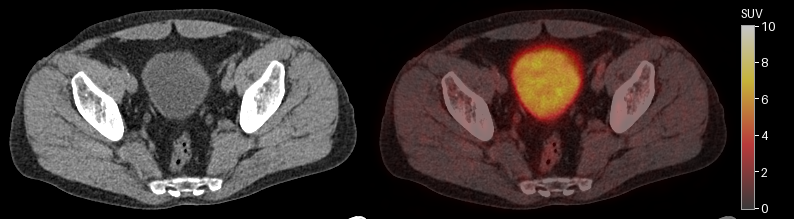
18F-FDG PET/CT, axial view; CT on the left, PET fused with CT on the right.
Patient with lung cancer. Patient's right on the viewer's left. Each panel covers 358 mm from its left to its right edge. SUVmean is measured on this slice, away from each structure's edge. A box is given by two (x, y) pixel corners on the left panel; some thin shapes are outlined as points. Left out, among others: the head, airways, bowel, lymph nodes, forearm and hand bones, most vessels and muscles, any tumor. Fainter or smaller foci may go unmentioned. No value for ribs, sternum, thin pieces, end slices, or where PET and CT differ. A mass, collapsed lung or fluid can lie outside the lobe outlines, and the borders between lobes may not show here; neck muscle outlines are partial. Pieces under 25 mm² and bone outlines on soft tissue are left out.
The slice passes through the pelvis.
Urinary bladder (143, 53)-(208, 114): peak SUV 7.2 in this picture. Left iliac artery: (227, 60)-(236, 72). The right iliac artery is at (121, 66)-(126, 73). The left iliac vein is at (221, 73)-(232, 90). Right iliac vein at (124, 73)-(137, 92). Left gluteus maximus outline (320, 133) (328, 134) (329, 139) (328, 150) (323, 155) (264, 173) (234, 192) (224, 190) (224, 183) (258, 151) (288, 145): SUVmean about 0.5. Right gluteus maximus, (33, 142)-(151, 199), SUVmean about 0.6. Left gluteus medius (261, 62)-(334, 144): SUVmean about 0.7. The right gluteus medius is at outline (33, 82) (42, 83) (55, 115) (87, 142) (103, 148) (105, 155) (77, 145) (47, 144) (30, 133) (27, 90), SUVmean about 0.8. Left gluteus minimus outline (295, 60) (305, 62) (302, 98) (279, 121) (269, 124) (270, 117) (289, 92) (289, 70): SUVmean about 0.6. Right gluteus minimus, outline (50, 74) (62, 79) (75, 112) (100, 136) (76, 129) (58, 112) (47, 84), SUVmean about 0.8. The left iliopsoas is at (233, 39)-(289, 89), SUVmean about 0.8. Right iliopsoas (60, 56)-(123, 96): SUVmean about 0.7. The left ilium is at (240, 60)-(283, 132), SUVmean about 1.0. Right ilium (72, 73)-(123, 139): SUVmean about 1.0. Sacrum, (150, 177)-(222, 196), SUVmean about 0.6.